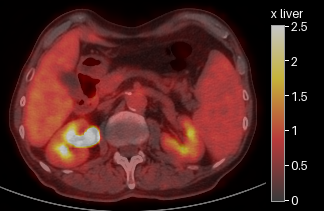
PET/CT with FDG, axial view; PET fused with CT.
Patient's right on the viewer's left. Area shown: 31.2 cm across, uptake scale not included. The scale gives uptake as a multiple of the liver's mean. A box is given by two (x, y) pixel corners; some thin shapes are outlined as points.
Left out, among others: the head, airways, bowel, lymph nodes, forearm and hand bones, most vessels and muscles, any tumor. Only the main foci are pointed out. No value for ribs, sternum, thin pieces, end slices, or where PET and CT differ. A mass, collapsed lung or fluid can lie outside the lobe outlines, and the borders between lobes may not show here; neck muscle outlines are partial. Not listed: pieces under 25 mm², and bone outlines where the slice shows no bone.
The slice passes through the abdomen.
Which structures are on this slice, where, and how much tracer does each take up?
Gallbladder (57, 70)-(79, 97): mean uptake 0.3 times the liver's. Left kidney, (160, 116)-(204, 162), mean uptake 1.2 times the liver's. Right kidney, (45, 119)-(88, 167), mean uptake 1.4 times the liver's. The liver is at outline (83, 27) (110, 44) (78, 40) (76, 63) (71, 70) (65, 69) (56, 73) (56, 80) (71, 96) (72, 111) (44, 144) (33, 145) (25, 131) (24, 108) (29, 84) (36, 74) (38, 62) (66, 32), here 1.0 times the whole liver's mean. Pancreas outline (123, 67) (152, 72) (158, 76) (158, 81) (136, 72) (127, 72) (119, 78) (112, 92) (101, 93) (98, 88) (101, 78) (116, 68) and (174, 81)-(190, 104): mean uptake 0.7 times the liver's. The spleen is at (193, 50)-(242, 157), mean uptake 0.8 times the liver's. Stomach (79, 54)-(109, 75): mean uptake 0.5 times the liver's. Aorta, (125, 91)-(146, 111), mean uptake 0.8 times the liver's. Inferior vena cava at (98, 100)-(110, 110). Portal and splenic vein: (119, 73)-(136, 83). The left deep back muscles are at (136, 161)-(188, 188), mean uptake 0.4 times the liver's. The right deep back muscles are at (68, 166)-(123, 191), mean uptake 0.5 times the liver's. The left psoas is at (150, 123)-(157, 146). Right psoas at (98, 131)-(105, 153). Vertebrae (parts of two levels) at (109, 112)-(145, 127) and (139, 151)-(144, 158) and (114, 152)-(118, 158) and (117, 155)-(141, 187). Right ribs: (26, 68)-(33, 80) and (20, 96)-(24, 105) and (19, 126)-(23, 138) and (40, 162)-(49, 171). Left ribs: (243, 90)-(248, 99) and (243, 117)-(247, 128) and (214, 159)-(224, 167) and (188, 166)-(197, 168).
On PET there is increased uptake at (58, 145)-(67, 155) and (65, 127)-(99, 146), in or next to the right kidney (brightest of these: peak above 2.5 times the liver's mean, the top of the scale).